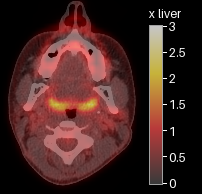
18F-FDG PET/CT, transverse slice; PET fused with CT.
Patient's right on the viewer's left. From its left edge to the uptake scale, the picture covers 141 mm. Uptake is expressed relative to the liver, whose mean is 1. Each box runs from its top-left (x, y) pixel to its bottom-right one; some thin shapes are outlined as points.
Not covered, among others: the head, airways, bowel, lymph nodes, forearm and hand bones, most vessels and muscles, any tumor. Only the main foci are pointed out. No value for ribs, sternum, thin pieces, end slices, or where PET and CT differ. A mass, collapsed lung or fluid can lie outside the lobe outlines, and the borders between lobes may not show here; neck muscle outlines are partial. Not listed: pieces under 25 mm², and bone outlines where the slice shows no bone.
Level of the upper cervical spine.
On this slice:
- Cervical vertebrae (parts of two levels): (60, 121) to (73, 126) and (43, 127) to (92, 164)
Focal uptake at the level of the upper neck, left of the midline, in front of the spine, at (77, 98) to (96, 110): up to 2.4 x liver. Focal uptake at the level of the upper neck, near the midline, in front of the spine, at (48, 98) to (69, 110): up to 2.3 x liver.